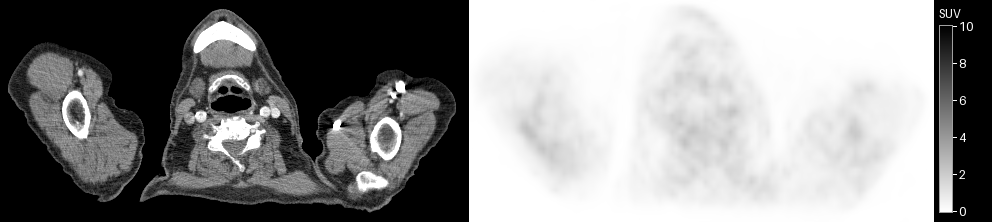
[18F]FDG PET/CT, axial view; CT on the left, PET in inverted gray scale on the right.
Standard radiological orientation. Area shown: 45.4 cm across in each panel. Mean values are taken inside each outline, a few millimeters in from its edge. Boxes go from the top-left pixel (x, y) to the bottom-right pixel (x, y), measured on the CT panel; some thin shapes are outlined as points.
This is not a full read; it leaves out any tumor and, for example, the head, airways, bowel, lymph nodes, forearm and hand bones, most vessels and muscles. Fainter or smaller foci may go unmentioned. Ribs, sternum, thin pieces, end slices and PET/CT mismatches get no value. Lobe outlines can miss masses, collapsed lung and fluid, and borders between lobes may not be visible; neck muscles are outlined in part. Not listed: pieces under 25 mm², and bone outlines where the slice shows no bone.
Level of the middle cervical spine.
Outlined structures:
- Left paraspinal muscles (part): (247, 158) to (265, 178); mean SUV 1.3
- Right paraspinal muscles (part): (208, 164) to (224, 177)
- Left humerus: (370, 117) to (400, 160); mean SUV 1.5
- Right humerus: (62, 90) to (90, 139); mean SUV 1.2
- Left scapula: (357, 172) to (387, 191); mean SUV 0.7
- Cervical vertebrae (parts of two levels): (204, 120) to (259, 154) and (247, 133) to (260, 146) and (235, 161) to (243, 171); mean SUV 1.9